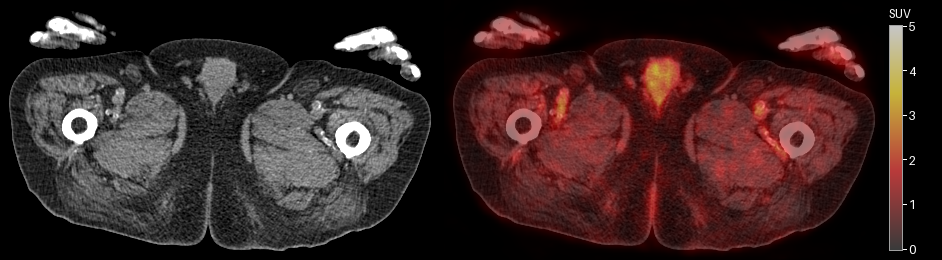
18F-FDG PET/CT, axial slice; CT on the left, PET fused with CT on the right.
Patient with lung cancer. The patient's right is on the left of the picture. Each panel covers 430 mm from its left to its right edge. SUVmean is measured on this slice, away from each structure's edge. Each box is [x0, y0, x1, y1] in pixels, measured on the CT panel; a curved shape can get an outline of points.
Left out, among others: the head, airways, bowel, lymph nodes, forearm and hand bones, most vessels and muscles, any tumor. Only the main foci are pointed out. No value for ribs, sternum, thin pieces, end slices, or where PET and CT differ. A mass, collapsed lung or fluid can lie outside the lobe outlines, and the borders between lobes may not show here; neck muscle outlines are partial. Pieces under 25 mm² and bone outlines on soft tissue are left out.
Level of the upper thighs, below the pelvic bones.
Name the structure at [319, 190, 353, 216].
Left gluteus maximus.
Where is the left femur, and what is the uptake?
At [335, 121, 370, 157]; mean SUV 0.8.
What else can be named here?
Right gluteus maximus: [63, 166, 130, 218]; mean SUV 0.7
Right femur: [62, 108, 96, 144]; mean SUV 0.9